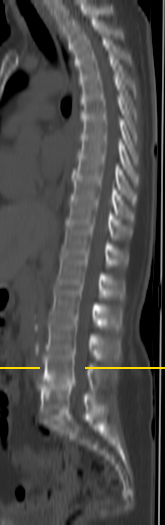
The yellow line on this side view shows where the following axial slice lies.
The line crosses the L4 vertebral body.
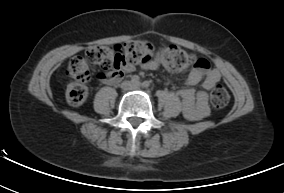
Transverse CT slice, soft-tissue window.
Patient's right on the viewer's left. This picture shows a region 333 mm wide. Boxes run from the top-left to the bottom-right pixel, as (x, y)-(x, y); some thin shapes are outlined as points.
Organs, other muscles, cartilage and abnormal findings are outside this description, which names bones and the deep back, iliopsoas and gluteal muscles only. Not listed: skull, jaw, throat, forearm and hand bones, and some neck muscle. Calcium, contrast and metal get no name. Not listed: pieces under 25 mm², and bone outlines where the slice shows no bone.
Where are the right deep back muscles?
At (82, 125)-(129, 154).
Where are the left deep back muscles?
At (138, 128)-(186, 157).
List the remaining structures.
L4 vertebra: outline (135, 91) (148, 97) (154, 118) (162, 124) (159, 127) (139, 129) (133, 141) (129, 128) (101, 120) (115, 117) (123, 96)
Right psoas: (94, 87)-(116, 114)
Left psoas: (158, 91)-(179, 117)